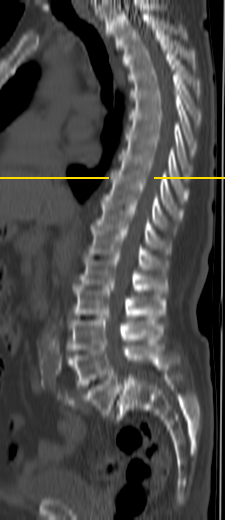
The yellow line on this side view shows where the following axial slice lies.
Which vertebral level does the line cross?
The slice is at T9.
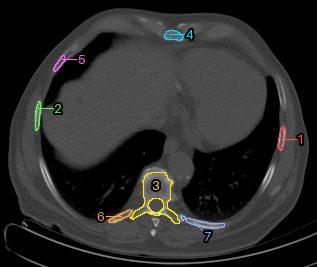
Transverse CT slice, bone window.
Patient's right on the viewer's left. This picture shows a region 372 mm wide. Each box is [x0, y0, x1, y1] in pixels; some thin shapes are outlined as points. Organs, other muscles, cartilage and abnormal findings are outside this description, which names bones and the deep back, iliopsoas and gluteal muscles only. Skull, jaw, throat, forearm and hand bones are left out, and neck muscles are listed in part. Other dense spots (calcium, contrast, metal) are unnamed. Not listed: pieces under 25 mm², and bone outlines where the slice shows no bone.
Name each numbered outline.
1: left 7th rib
2: right 7th rib
3: T9 vertebra
4: sternum
5: right 6th rib
6: right 9th rib
7: left 9th rib
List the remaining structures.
Part of T7: [151, 230, 154, 235]
Part of T8: [152, 218, 159, 225]
Left 6th rib: [276, 78, 285, 108]
Left 8th rib: [261, 165, 274, 192]
Right 8th rib: outline 40,159 43,162 58,198 73,215 69,213 52,194 43,176 39,162
Left deep back muscles: [159, 219, 197, 241]
Right deep back muscles: [110, 218, 150, 238]